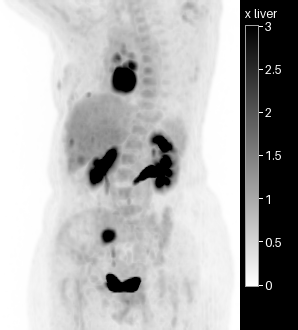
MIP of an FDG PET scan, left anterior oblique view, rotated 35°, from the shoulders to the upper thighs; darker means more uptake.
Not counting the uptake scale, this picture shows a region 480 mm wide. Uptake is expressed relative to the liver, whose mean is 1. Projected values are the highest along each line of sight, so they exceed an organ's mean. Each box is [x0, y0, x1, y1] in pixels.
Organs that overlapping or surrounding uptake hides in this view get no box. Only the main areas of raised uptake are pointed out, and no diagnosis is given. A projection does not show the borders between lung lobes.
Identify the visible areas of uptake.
Liver [64, 95, 142, 183]: around 1.1 on the scale as projected. Spleen, [151, 110, 187, 160], around 0.8 on the scale as projected. The left kidney is at [140, 129, 180, 195], peak above the display maximum of 3 x liver. Right kidney [80, 144, 123, 195]: peak above the display maximum of 3 x liver. Bladder, [103, 272, 142, 293], peak above the display maximum of 3 x liver.
Increased uptake in the right lung field, in or next to the lower lobe of the right lung covers [110, 59, 138, 95] (peak above the display maximum of 3 x liver). There is a focus of increased uptake over the right pelvic bone (peak above the display maximum of 3 x liver), at [100, 229, 116, 243]. There is a focus of increased uptake in the chest, right of the midline (up to 2.3 x liver), at [111, 52, 122, 63].